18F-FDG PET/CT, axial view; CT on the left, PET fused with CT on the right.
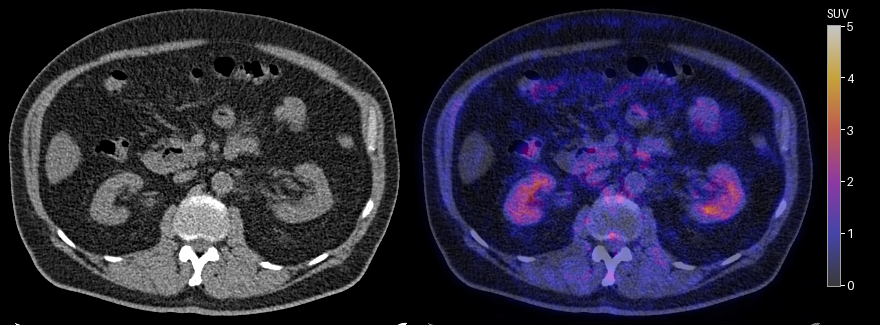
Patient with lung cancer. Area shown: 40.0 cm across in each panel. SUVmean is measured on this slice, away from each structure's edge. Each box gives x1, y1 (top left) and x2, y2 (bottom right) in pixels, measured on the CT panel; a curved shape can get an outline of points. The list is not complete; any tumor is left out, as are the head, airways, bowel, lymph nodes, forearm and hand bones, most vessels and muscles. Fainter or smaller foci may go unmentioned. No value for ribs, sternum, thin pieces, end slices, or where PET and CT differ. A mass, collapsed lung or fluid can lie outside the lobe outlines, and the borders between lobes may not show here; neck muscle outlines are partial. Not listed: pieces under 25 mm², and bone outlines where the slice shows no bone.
The slice passes through the abdomen.
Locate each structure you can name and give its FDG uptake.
| Structure | Location | Uptake |
|---|---|---|
| left kidney | x1=272 y1=164 x2=332 y2=221 | SUVmean about 2.0 |
| right kidney | x1=90 y1=172 x2=142 y2=224 | SUVmean about 2.0 |
| liver | x1=46 y1=132 x2=80 y2=183 | - |
| pancreas | x1=169 y1=138 x2=203 y2=166 | SUVmean about 1.3 |
| aorta | x1=212 y1=172 x2=232 y2=194 | SUVmean about 1.1 |
| inferior vena cava | x1=173 y1=170 x2=195 y2=181 | - |
| left deep back muscles | x1=204 y1=258 x2=278 y2=295 | SUVmean about 0.8 |
| right deep back muscles | x1=112 y1=258 x2=189 y2=291 | SUVmean about 0.9 |
| left psoas | x1=230 y1=210 x2=242 y2=244 | - |
| right psoas | x1=161 y1=212 x2=172 y2=244 | - |
| vertebrae (parts of two levels) | x1=190 y1=196 x2=223 y2=209 and x1=179 y1=245 x2=189 y2=260 and x1=210 y1=247 x2=218 y2=258 and outline 187,250 191,250 198,259 209,250 214,256 214,260 207,260 202,265 198,273 200,276 198,284 189,283 196,270 189,258 183,260 | - |
| right ribs | x1=58 y1=228 x2=74 y2=246 and x1=104 y1=256 x2=120 y2=260 | - |
| left ribs | x1=363 y1=199 x2=372 y2=215 and x1=310 y1=253 x2=328 y2=263 and x1=263 y1=262 x2=282 y2=269 | - |